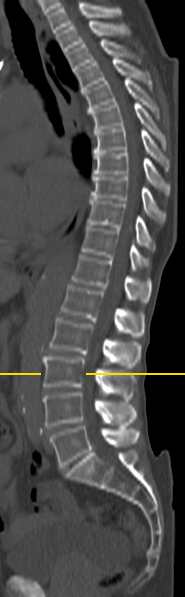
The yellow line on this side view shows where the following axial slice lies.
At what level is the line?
Level: L3.
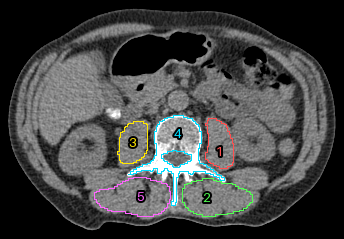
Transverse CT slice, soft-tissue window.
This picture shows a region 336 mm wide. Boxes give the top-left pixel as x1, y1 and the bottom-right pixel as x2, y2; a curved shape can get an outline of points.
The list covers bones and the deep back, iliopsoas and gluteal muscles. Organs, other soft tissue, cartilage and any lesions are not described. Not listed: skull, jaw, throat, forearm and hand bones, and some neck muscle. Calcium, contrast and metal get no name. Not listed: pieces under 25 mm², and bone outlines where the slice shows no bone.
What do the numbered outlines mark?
1: left psoas
2: left deep back muscles
3: right psoas
4: L3 vertebra
5: right deep back muscles